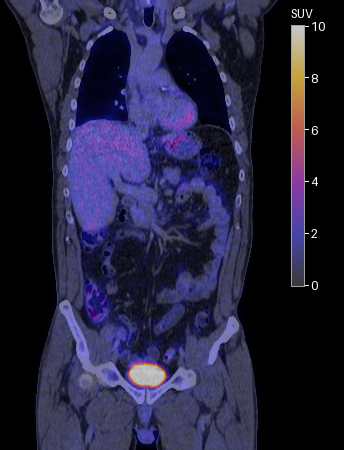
FDG PET/CT, coronal reformat; fused image.
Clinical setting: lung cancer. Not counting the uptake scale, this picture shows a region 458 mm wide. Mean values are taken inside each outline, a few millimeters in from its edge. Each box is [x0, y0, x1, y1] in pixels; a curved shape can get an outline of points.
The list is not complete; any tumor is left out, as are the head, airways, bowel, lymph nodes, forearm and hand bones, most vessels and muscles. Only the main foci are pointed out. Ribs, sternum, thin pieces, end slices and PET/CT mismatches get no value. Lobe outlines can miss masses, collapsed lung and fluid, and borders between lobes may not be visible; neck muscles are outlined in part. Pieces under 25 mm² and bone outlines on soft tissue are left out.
The plane lies in the middle of the trunk.
| Structure | Location | Uptake |
|---|---|---|
| urinary bladder | [125, 367, 165, 387] | peak above SUV 10, the top of the scale |
| liver | [68, 120, 149, 230] and [162, 133, 174, 141] | SUVmean 2.3 |
| left lower lobe | outline 203,120 215,120 216,122 220,122 221,124 228,124 229,132 223,126 213,125 212,123 200,123 | - |
| right middle lobe | [76, 92, 126, 125] | SUVmean 0.9 |
| left upper lobe | [166, 32, 228, 123] | SUVmean 0.4 |
| right upper lobe | [78, 30, 129, 98] | SUVmean 0.6 |
| pancreas | [131, 199, 155, 226] and [164, 167, 179, 183] | SUVmean 1.6 |
| stomach | [164, 131, 201, 160] | SUVmean 2.2 |
| left thyroid lobe | [155, 0, 162, 12] | - |
| myocardium | outline 176,94 182,94 193,101 196,111 195,121 193,125 187,128 169,130 159,125 159,120 166,124 180,124 188,117 188,109 185,103 179,98 174,98 | SUVmean 2.5 |
| left atrium | [145, 94, 172, 117] | SUVmean 1.8 |
| right atrium | [130, 99, 151, 125] | SUVmean 1.5 |
| left ventricle | [161, 99, 187, 123] | SUVmean 1.9 |
| aorta | [136, 45, 162, 87] | SUVmean 1.4 |
| left external iliac artery | [178, 347, 183, 355] | - |
| right iliac artery | [114, 337, 118, 346] | - |
| left external iliac or femoral vein | [178, 356, 182, 365] | - |
| right external iliac or femoral vein | [111, 349, 118, 361] | - |
| inferior vena cava | [134, 124, 149, 138] | SUVmean 1.4 |
| portal and splenic vein | [111, 172, 156, 200] and [166, 189, 171, 194] | SUVmean 1.5 |
| pulmonary artery | [148, 69, 169, 85] | SUVmean 1.6 |
| right gluteus medius | [48, 328, 59, 359] | - |
| right gluteus minimus | [61, 317, 71, 359] | SUVmean 0.7 |
| left iliopsoas | [184, 322, 224, 408] | SUVmean 0.9 |
| right iliopsoas | [77, 319, 113, 361] and [70, 392, 85, 408] | SUVmean 0.9 |
| left hip bone | outline 181,366 185,369 193,369 195,383 191,387 185,387 184,389 168,387 151,404 147,404 147,390 153,390 161,386 | SUVmean 1.5 |
| left ilium | outline 230,315 236,319 238,327 224,342 218,345 216,355 209,365 208,358 211,347 223,335 | SUVmean 1.3 |
| right ilium, acetabulum and pubic bone | outline 65,298 69,302 73,318 85,339 90,363 97,366 103,362 112,362 124,381 128,382 136,390 143,390 142,402 138,404 119,383 116,385 103,385 98,381 95,372 90,372 82,366 76,351 76,339 72,335 70,324 59,306 60,302 | SUVmean 1.6 |
| left clavicle | [174, 7, 184, 18] | SUVmean 0.7 |
| right clavicle | [104, 7, 114, 18] | SUVmean 0.6 |
| right femur | [78, 371, 92, 387] | - |
| right humerus | [40, 0, 62, 23] | SUVmean 0.7 |
| right ribs | [98, 26, 111, 36] and [86, 41, 91, 48] and [79, 60, 83, 68] and [74, 79, 79, 87] and [71, 99, 75, 110] and [70, 120, 73, 128] and [67, 139, 70, 149] and [62, 165, 66, 173] and [63, 187, 67, 196] and [66, 210, 71, 222] | - |
| left ribs | [183, 26, 195, 35] and [203, 41, 209, 48] and [213, 56, 217, 65] and [220, 73, 224, 81] and [225, 96, 229, 106] and [229, 116, 233, 128] and [235, 141, 240, 153] and [239, 169, 243, 179] and [236, 193, 240, 205] | - |